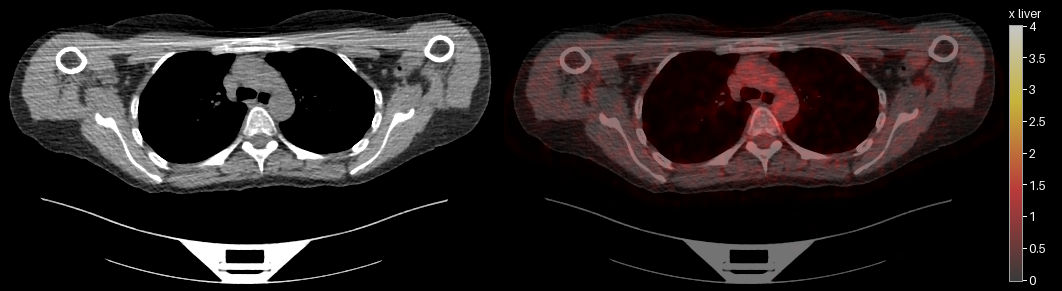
FDG PET/CT, transverse slice; left: CT; right: fused PET/CT.
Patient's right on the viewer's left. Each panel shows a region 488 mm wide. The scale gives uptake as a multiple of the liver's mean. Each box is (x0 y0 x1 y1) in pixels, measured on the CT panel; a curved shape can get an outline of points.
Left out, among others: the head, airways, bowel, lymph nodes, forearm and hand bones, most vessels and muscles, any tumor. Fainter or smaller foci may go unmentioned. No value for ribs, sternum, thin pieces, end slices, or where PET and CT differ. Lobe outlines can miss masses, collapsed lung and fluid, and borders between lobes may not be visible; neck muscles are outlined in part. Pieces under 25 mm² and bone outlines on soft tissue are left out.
Thoracic level.
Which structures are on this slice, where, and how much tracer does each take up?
The left lower lobe is at (279 114 372 151), mean uptake 0.2 times the liver's. Right lower lobe, (159 122 241 162), mean uptake 0.2 times the liver's. The left upper lobe is at (268 51 373 124), mean uptake 0.2 times the liver's. Right upper lobe (139 52 246 151): mean uptake 0.2 times the liver's. Aorta (238 60 295 119): mean uptake 0.9 times the liver's. Left deep back muscles (266 154 297 173): mean uptake 0.3 times the liver's. Right deep back muscles (224 155 256 176): mean uptake 0.4 times the liver's. Left humerus, (424 35 453 61), mean uptake 0.2 times the liver's. Right humerus (56 47 86 73): mean uptake 0.3 times the liver's. Left scapula: outline 412,109 413,112 408,118 392,128 379,153 366,165 352,173 353,169 370,159 380,148 395,115. The right scapula is at outline 96,114 110,117 114,121 132,158 147,172 158,176 159,180 149,176 130,160 116,133 100,124 96,119. Sternum: (223 38 280 51). The vertebrae (parts of two levels) are at (244 107 276 136) and (267 141 274 146) and (243 143 277 171), mean uptake 0.7 times the liver's. The right ribs are at (153 52 174 71) and (132 97 139 117) and (132 129 140 143) and (201 143 237 165) and (149 152 168 168). Left ribs: (338 53 356 69) and (374 89 382 103) and (372 112 380 131) and (350 138 368 154) and (285 142 322 158).